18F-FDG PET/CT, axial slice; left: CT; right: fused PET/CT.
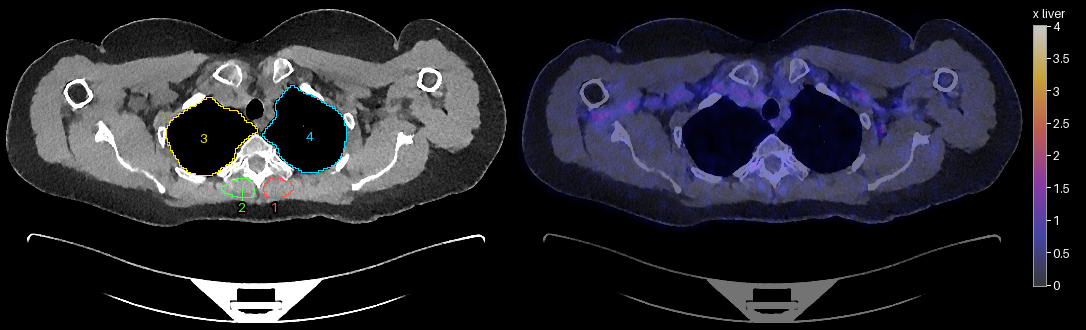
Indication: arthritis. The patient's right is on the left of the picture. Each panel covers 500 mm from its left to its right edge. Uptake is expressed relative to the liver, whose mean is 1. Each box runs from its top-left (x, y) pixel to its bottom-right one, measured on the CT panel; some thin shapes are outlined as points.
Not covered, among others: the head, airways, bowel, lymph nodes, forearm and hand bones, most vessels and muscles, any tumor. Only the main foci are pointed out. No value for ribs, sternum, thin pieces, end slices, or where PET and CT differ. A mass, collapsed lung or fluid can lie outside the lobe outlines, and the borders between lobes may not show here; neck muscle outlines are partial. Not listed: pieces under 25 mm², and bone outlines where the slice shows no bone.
Thoracic level.
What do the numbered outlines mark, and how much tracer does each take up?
1: left paraspinal muscles, about 0.3 x liver
2: right paraspinal muscles, about 0.4 x liver
3: upper lobe of the right lung, about 0.2 x liver
4: upper lobe of the left lung, about 0.2 x liver
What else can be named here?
Left clavicle: (272, 57) to (292, 81); about 0.5 x liver
Right clavicle: (213, 62) to (241, 86); about 0.4 x liver
Left humerus: (418, 67) to (443, 90); about 0.4 x liver
Right humerus: (64, 79) to (91, 107); about 0.1 x liver
Left scapula: outline (401, 133) (412, 137) (412, 142) (401, 146) (392, 167) (360, 188) (353, 188) (355, 183) (380, 173) (393, 161)
Right scapula: outline (101, 126) (105, 126) (111, 133) (120, 158) (133, 168) (143, 169) (163, 186) (163, 191) (159, 191) (155, 183) (142, 172) (132, 172) (124, 167) (116, 158) (115, 149) (108, 142) (96, 141) (96, 131)
Vertebrae (parts of two levels): (241, 134) to (271, 156) and outline (267, 154) (273, 165) (286, 169) (289, 173) (286, 179) (270, 175) (258, 190) (252, 180) (244, 176) (231, 182) (224, 181) (230, 171) (241, 167) (245, 157) (249, 157) (249, 170) (260, 174) (265, 168) (262, 156); about 0.6 x liver
Right ribs: (181, 92) to (205, 108) and (158, 126) to (165, 145) and (212, 153) to (242, 176) and (175, 168) to (208, 182)
Left ribs: (300, 83) to (322, 99) and (343, 112) to (354, 128) and (271, 149) to (292, 171) and (335, 154) to (348, 171)